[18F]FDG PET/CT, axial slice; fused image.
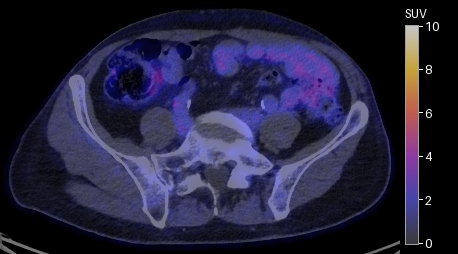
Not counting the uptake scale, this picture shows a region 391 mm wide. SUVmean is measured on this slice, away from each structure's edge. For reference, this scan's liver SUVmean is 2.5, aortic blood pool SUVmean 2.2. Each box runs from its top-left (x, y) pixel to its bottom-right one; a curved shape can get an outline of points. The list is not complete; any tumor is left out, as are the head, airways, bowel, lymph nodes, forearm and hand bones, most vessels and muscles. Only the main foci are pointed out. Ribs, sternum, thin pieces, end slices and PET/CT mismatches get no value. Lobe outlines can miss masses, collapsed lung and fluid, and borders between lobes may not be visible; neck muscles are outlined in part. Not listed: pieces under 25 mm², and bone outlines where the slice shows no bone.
The slice passes through the pelvis.
Left iliac artery: (260, 95) to (276, 110). The right iliac artery is at (174, 93) to (189, 115), mean SUV 2.0, below the liver. Left iliac vein, (234, 108) to (261, 129), mean SUV 1.9, below the liver. The right iliac vein is at (177, 113) to (190, 134). The left paraspinal muscles are at (223, 191) to (266, 224), mean SUV 0.8. Right paraspinal muscles, (170, 194) to (208, 225), mean SUV 0.9. Right gluteus maximus (64, 182) to (141, 221): mean SUV 0.6. Left gluteus medius outline (355, 134) (360, 135) (357, 148) (332, 185) (309, 202) (295, 203) (293, 195) (304, 175): mean SUV 0.6. Right gluteus medius outline (58, 108) (64, 111) (85, 141) (134, 184) (136, 199) (125, 199) (109, 192) (65, 164) (47, 134) (49, 119): mean SUV 0.7. Right gluteus minimus at (68, 99) to (71, 112). Left psoas muscle, (258, 108) to (297, 146), mean SUV 0.6. Left iliacus muscle at outline (338, 124) (341, 124) (338, 131) (323, 144) (296, 160) (289, 160) (293, 153) (317, 140). Right psoas muscle, (141, 109) to (176, 144), mean SUV 0.6. The right iliacus muscle is at outline (91, 113) (111, 136) (147, 145) (149, 150) (142, 154) (132, 154) (114, 147) (98, 133), mean SUV 0.5. Left iliac bone outline (356, 101) (362, 102) (367, 109) (364, 125) (304, 170) (291, 192) (286, 216) (276, 219) (268, 202) (279, 171) (328, 144) (343, 128): mean SUV 1.1. The right iliac bone is at outline (75, 75) (83, 80) (88, 119) (99, 137) (124, 155) (146, 158) (156, 178) (165, 187) (167, 212) (162, 227) (154, 225) (143, 210) (140, 190) (126, 168) (80, 124) (69, 84) (69, 79), mean SUV 1.1. The sacrum is at (152, 130) to (272, 187) and (179, 177) to (199, 194) and (163, 176) to (173, 189), mean SUV 1.1. Vertebra: (203, 112) to (249, 134).